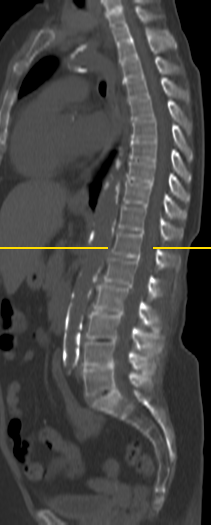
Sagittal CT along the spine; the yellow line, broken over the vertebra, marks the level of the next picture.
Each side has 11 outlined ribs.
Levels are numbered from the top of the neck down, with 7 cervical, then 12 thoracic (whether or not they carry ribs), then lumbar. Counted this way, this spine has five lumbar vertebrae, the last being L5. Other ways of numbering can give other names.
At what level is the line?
The line crosses the T12 vertebral body.
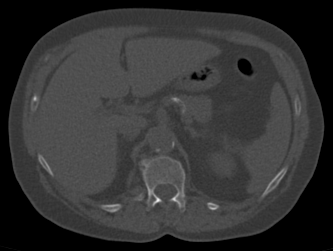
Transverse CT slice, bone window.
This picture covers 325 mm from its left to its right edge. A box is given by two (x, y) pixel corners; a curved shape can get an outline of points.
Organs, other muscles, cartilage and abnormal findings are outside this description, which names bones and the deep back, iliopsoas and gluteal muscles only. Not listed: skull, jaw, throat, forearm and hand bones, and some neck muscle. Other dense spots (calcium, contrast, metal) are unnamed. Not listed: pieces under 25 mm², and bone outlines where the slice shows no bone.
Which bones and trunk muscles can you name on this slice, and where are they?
T12 vertebra: (142, 155)-(186, 211). The left 9th rib is at (294, 95)-(300, 114). The left 10th rib is at (262, 166)-(287, 196). Left 11th rib: (207, 203)-(218, 209). Right 9th rib: (31, 94)-(38, 108). The right 10th rib is at (39, 155)-(51, 173). The right 11th rib is at (102, 204)-(120, 211). Left deep back muscles: (173, 203)-(233, 230). The right deep back muscles are at (96, 205)-(163, 230).